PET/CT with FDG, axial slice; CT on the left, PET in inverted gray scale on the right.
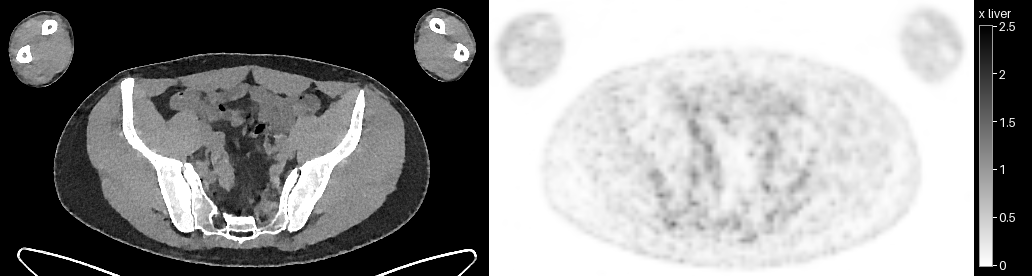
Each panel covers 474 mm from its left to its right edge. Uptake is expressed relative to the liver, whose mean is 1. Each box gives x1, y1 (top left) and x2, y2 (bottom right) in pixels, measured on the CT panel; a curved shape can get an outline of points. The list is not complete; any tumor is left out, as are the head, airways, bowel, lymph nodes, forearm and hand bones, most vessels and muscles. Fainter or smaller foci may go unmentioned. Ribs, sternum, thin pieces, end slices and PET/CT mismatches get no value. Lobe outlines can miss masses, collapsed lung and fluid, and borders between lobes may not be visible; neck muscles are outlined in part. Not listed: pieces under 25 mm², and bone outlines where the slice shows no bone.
Pelvis.
Left iliac artery: x1=283 y1=128 x2=291 y2=134. Right iliac artery at x1=200 y1=122 x2=208 y2=130. The left iliac vein is at x1=280 y1=139 x2=294 y2=159. Right iliac vein: x1=203 y1=131 x2=212 y2=146. The left paraspinal muscles are at x1=260 y1=237 x2=271 y2=243. The right paraspinal muscles are at x1=207 y1=236 x2=231 y2=244. The left gluteus maximus is at outline 389,177 392,183 388,192 365,215 314,243 290,244 327,211 356,199, about 0.2 x liver. Right gluteus maximus outline 101,177 111,179 136,204 152,211 192,244 167,243 139,227 107,196 101,186: about 0.2 x liver. The left gluteus medius is at outline 381,105 392,111 399,124 399,161 391,170 357,189 329,199 344,171 375,141, about 0.2 x liver. Right gluteus medius, outline 95,110 102,110 105,114 112,141 154,179 162,196 162,206 150,206 134,190 93,164 87,150 87,124, about 0.2 x liver. The left gluteus minimus is at outline 369,97 380,104 376,136 360,158 343,166 343,160 360,143 364,104, about 0.2 x liver. Right gluteus minimus, outline 115,94 118,97 120,132 143,161 119,147 110,135 107,110, about 0.3 x liver. Left iliopsoas muscle x1=289 y1=90 x2=356 y2=158: about 0.2 x liver. The right iliopsoas muscle is at x1=135 y1=99 x2=200 y2=156, about 0.2 x liver. Left iliac bone outline 360,90 364,92 364,111 358,143 333,167 323,194 313,205 303,226 290,231 288,199 299,178 300,167 311,159 326,155 345,137: about 0.5 x liver. Right iliac bone, outline 125,78 134,80 132,120 138,135 151,149 181,164 181,174 189,187 192,231 176,228 162,197 155,166 125,137 121,91, about 0.5 x liver. Sacrum outline 188,167 197,175 201,191 212,204 209,218 216,230 225,228 225,215 252,218 259,229 269,225 280,211 288,176 295,172 295,180 287,193 289,220 286,229 276,234 264,232 239,243 194,228 191,187 185,177: about 0.6 x liver.